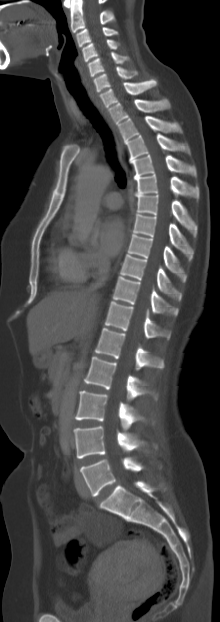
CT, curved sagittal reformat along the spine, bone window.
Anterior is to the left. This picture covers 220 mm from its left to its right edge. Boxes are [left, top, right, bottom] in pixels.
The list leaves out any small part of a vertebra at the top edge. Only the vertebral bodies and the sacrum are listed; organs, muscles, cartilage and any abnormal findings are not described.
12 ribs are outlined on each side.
Levels are numbered from the top of the neck down, with 7 cervical, then 12 thoracic (whether or not they carry ribs), then lumbar. Counted this way, this spine has four lumbar vertebrae, the last being L4. Other ways of numbering can give other names.
Vertebral bodies, top to bottom:
- C2: [70, 0, 85, 31] (cut by the top edge)
- C3: [77, 31, 89, 43]
- C4: [83, 46, 94, 58]
- C5: [89, 60, 102, 73]
- C6: [95, 76, 108, 88]
- C7: [102, 91, 113, 103]
- T1: [110, 105, 125, 121]
- T2: [120, 120, 136, 138]
- T3: [128, 139, 145, 157]
- T4: [134, 157, 153, 174]
- T5: [137, 177, 155, 194]
- T6: [137, 196, 157, 213]
- T7: [134, 216, 155, 234]
- T8: [129, 237, 152, 255]
- T9: [122, 257, 145, 277]
- T10: [114, 279, 139, 302]
- T11: [107, 304, 131, 327]
- T12: [97, 331, 122, 356]
- L1: [86, 358, 114, 386]
- L2: [77, 393, 106, 419]
- L3: [75, 427, 103, 456]
- L4: [82, 461, 113, 493]
- Sacrum and coccyx: [100, 481, 191, 611]